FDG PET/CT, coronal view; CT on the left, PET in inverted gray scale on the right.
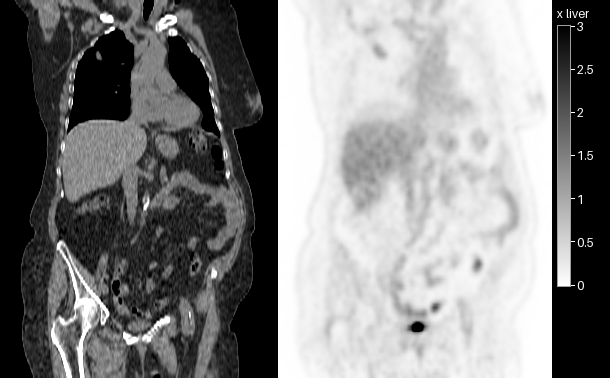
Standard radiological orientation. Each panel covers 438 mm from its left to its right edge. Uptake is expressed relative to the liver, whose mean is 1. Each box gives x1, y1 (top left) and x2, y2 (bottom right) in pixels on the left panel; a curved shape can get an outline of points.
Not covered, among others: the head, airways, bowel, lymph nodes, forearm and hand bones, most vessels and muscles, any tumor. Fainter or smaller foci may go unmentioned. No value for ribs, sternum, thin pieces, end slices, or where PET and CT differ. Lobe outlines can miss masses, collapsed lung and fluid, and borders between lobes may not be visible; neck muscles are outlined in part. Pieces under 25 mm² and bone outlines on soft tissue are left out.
The plane lies in the middle of the trunk.
Urinary bladder, x1=128 y1=322 x2=149 y2=330, peak above 3 times the liver's mean, the top of the scale. The liver is at x1=62 y1=122 x2=146 y2=202, mean uptake on this slice 1.1 times the whole liver's mean. The right lower lobe is at x1=67 y1=94 x2=129 y2=130, mean uptake 0.4 times the liver's. The right middle lobe is at x1=74 y1=72 x2=129 y2=108, mean uptake 0.2 times the liver's. The left upper lobe is at x1=169 y1=37 x2=219 y2=133, mean uptake 0.2 times the liver's. Right upper lobe x1=77 y1=31 x2=132 y2=77: mean uptake 0.2 times the liver's. Pancreas at x1=160 y1=172 x2=166 y2=180. Stomach x1=155 y1=134 x2=178 y2=158: mean uptake 0.8 times the liver's. Left thyroid lobe: x1=150 y1=3 x2=159 y2=18. Right thyroid lobe: x1=133 y1=3 x2=142 y2=21. Myocardium at outline 169,94 183,94 184,97 189,97 190,100 193,100 200,112 198,121 195,124 192,124 191,127 171,127 170,124 164,124 163,121 160,121 158,112 160,112 161,116 165,116 169,122 176,122 177,125 184,125 185,122 191,122 194,118 195,112 189,102 186,102 185,99 175,99 174,102 167,102 166,97. The right atrium is at x1=131 y1=94 x2=156 y2=121, mean uptake 0.7 times the liver's. Left ventricle x1=157 y1=100 x2=194 y2=124: mean uptake 0.6 times the liver's. The aorta is at x1=140 y1=44 x2=166 y2=102 and x1=141 y1=187 x2=148 y2=224, mean uptake 0.8 times the liver's. The left external iliac or femoral artery is at outline 182,297 184,297 184,299 187,300 191,306 194,319 193,330 190,330 189,312 182,302. Right common iliac artery: x1=131 y1=234 x2=136 y2=243. The right iliac artery is at x1=104 y1=275 x2=107 y2=280. Left external iliac or femoral vein: x1=179 y1=303 x2=189 y2=330. Right external iliac vein at x1=102 y1=284 x2=107 y2=293. Inferior vena cava x1=122 y1=156 x2=137 y2=224 and x1=127 y1=112 x2=146 y2=130: mean uptake 0.9 times the liver's. The portal and splenic vein is at x1=160 y1=169 x2=165 y2=171. Pulmonary artery, x1=155 y1=72 x2=175 y2=93, mean uptake 0.7 times the liver's. Right gluteus medius x1=48 y1=253 x2=65 y2=321: mean uptake 0.4 times the liver's. Right gluteus minimus: x1=61 y1=269 x2=74 y2=318. Left iliopsoas at x1=196 y1=281 x2=209 y2=311. Right iliopsoas, x1=75 y1=259 x2=102 y2=293, mean uptake 0.3 times the liver's. The left pubic bone is at outline 165,316 168,316 169,321 166,321 165,324 161,324 160,327 157,328 151,337 151,340 149,340 148,343 146,343 145,340 141,340 141,337 143,337 144,334 147,334 148,331 151,331 154,325 156,325 160,319 164,319. Left ilium at x1=212 y1=269 x2=216 y2=277. Right ilium and acetabulum, outline 59,241 63,241 65,244 73,265 80,277 83,278 84,283 87,284 89,290 98,297 102,305 107,309 107,321 104,324 101,324 99,312 95,311 91,305 79,305 78,308 75,308 75,287 73,286 69,266 62,253 56,249, mean uptake 0.5 times the liver's. Right pubic bone at x1=123 y1=331 x2=137 y2=343. Left clavicle at x1=156 y1=16 x2=176 y2=30. Right clavicle at x1=101 y1=16 x2=112 y2=21. Right femur, x1=51 y1=303 x2=96 y2=377, mean uptake 0.3 times the liver's. Right ribs: x1=105 y1=25 x2=113 y2=33 and x1=91 y1=41 x2=96 y2=46 and x1=78 y1=53 x2=82 y2=58 and x1=73 y1=62 x2=76 y2=68 and x1=70 y1=72 x2=74 y2=80 and x1=69 y1=84 x2=72 y2=93 and x1=69 y1=97 x2=72 y2=108 and x1=65 y1=119 x2=68 y2=130 and x1=62 y1=141 x2=63 y2=152 and x1=56 y1=169 x2=59 y2=174. Left ribs at x1=169 y1=25 x2=176 y2=36 and x1=188 y1=44 x2=191 y2=52 and x1=200 y1=59 x2=203 y2=65 and x1=207 y1=72 x2=210 y2=80 and x1=210 y1=91 x2=213 y2=96 and x1=213 y1=106 x2=217 y2=111 and x1=216 y1=122 x2=221 y2=130 and x1=223 y1=150 x2=226 y2=158 and x1=226 y1=172 x2=229 y2=177.